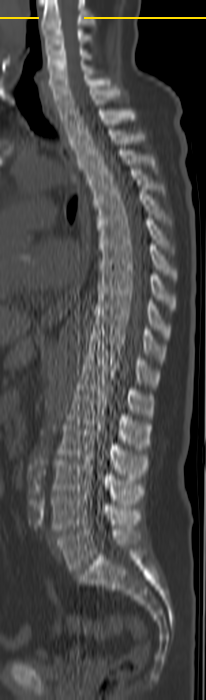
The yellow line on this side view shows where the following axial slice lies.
The line runs through the body of C2.
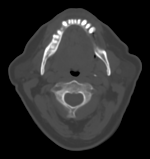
Transverse CT slice, bone window.
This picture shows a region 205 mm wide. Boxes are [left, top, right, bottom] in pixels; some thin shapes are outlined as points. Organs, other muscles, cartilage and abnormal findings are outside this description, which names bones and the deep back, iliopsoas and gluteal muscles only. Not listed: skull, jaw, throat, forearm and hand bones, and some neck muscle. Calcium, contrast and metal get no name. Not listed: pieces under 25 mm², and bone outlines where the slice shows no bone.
C2 vertebra at [51, 81, 92, 117].